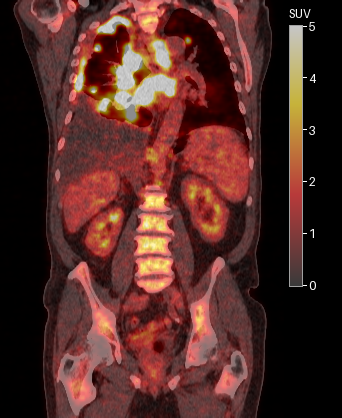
PET/CT with FDG, coronal reformat; PET fused with CT.
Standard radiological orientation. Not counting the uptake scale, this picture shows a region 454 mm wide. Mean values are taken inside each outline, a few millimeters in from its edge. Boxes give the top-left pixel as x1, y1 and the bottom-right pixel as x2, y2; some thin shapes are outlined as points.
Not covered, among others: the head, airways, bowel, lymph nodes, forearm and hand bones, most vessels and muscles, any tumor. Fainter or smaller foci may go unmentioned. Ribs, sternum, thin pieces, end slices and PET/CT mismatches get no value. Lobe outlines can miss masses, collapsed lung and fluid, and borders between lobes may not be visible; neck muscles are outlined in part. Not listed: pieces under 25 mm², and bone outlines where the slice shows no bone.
The plane lies in the back part of the trunk.
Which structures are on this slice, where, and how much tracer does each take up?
Left adrenal gland: x1=182 y1=161 x2=185 y2=164. The right adrenal gland is at x1=120 y1=191 x2=123 y2=194. Urinary bladder x1=130 y1=336 x2=148 y2=350: peak SUV 2.6 in this picture. Left kidney, x1=181 y1=174 x2=228 y2=241, SUVmean about 2.1, above the liver. Right kidney x1=85 y1=206 x2=123 y2=254: SUVmean about 2.3, above the liver. The liver is at x1=63 y1=171 x2=118 y2=231, SUVmean about 1.6. Left lower lobe x1=174 y1=73 x2=246 y2=153: SUVmean about 0.7, below the liver. The left upper lobe is at x1=164 y1=9 x2=231 y2=74, SUVmean about 0.5, well below the liver. The spleen is at x1=183 y1=126 x2=248 y2=201, SUVmean about 1.7, similar to the liver. Aorta x1=150 y1=99 x2=182 y2=177 and x1=164 y1=37 x2=185 y2=57: SUVmean about 1.6, similar to the liver. Left iliac vein x1=164 y1=287 x2=182 y2=310: SUVmean about 1.6, similar to the liver. Right iliac vein: x1=124 y1=292 x2=137 y2=308. The pulmonary artery is at x1=179 y1=64 x2=201 y2=81, SUVmean about 1.1, below the liver. Left gluteus medius, x1=214 y1=268 x2=248 y2=348, SUVmean about 0.5. The right gluteus medius is at x1=56 y1=279 x2=81 y2=355, SUVmean about 0.5. The left gluteus minimus is at outline 211,298 215,302 217,320 220,322 228,341 227,348 221,346 209,316, SUVmean about 0.6. The right gluteus minimus is at outline 82,294 86,294 90,302 92,321 81,344 68,353 66,351 77,335 80,321 82,320, SUVmean about 0.6. Left psoas, x1=171 y1=204 x2=191 y2=282, SUVmean about 0.7. The left iliopsoas is at x1=192 y1=274 x2=207 y2=297, SUVmean about 0.7. The right psoas is at x1=110 y1=214 x2=135 y2=290, SUVmean about 0.7. The right iliopsoas is at x1=94 y1=283 x2=119 y2=310, SUVmean about 0.6. Left ilium and acetabulum, outline 216,257 222,259 223,265 220,271 217,272 207,302 207,316 209,325 214,332 215,344 206,349 204,363 186,368 186,352 188,351 188,343 190,342 193,327 190,304 204,295, SUVmean about 1.7. Left inferior pubic (ischiopubic) ramus and ischium at x1=168 y1=375 x2=179 y2=389. The right ilium and acetabulum are at outline 82,261 87,266 95,295 104,306 114,313 114,331 120,354 119,363 116,361 110,363 108,361 108,358 115,353 112,348 110,350 103,342 87,338 93,325 91,302 82,281 77,276 72,276 71,278 68,276, SUVmean about 1.7. Right inferior pubic (ischiopubic) ramus: x1=129 y1=375 x2=139 y2=387. The sacrum is at x1=137 y1=277 x2=171 y2=291, SUVmean about 2.6. Right clavicle at x1=79 y1=0 x2=87 y2=6. The left femur is at x1=215 y1=351 x2=246 y2=396 and x1=200 y1=341 x2=217 y2=361, SUVmean about 0.9. Right femur, x1=57 y1=337 x2=111 y2=415, SUVmean about 1.1. The right humerus is at x1=30 y1=0 x2=60 y2=23, SUVmean about 0.5. Left scapula outline 213,0 235,0 237,25 248,54 251,69 251,83 247,91 244,64 236,35 235,22 229,13 216,6: SUVmean about 1.5. Right scapula x1=47 y1=11 x2=62 y2=33 and x1=67 y1=0 x2=75 y2=10: SUVmean about 1.5. The vertebrae (parts of 8 levels) are at x1=122 y1=0 x2=167 y2=14 and x1=138 y1=13 x2=157 y2=29 and x1=144 y1=26 x2=154 y2=33 and x1=145 y1=184 x2=159 y2=188 and x1=139 y1=193 x2=168 y2=211 and x1=136 y1=214 x2=173 y2=233 and x1=134 y1=236 x2=170 y2=254 and x1=135 y1=257 x2=173 y2=275, SUVmean about 3.1. Right ribs: x1=110 y1=4 x2=125 y2=12 and x1=132 y1=13 x2=135 y2=18 and x1=89 y1=22 x2=98 y2=27 and x1=79 y1=34 x2=84 y2=40 and x1=73 y1=47 x2=79 y2=53 and x1=71 y1=60 x2=78 y2=65 and x1=69 y1=73 x2=76 y2=81 and x1=69 y1=90 x2=75 y2=100 and x1=66 y1=111 x2=71 y2=123 and x1=58 y1=139 x2=64 y2=149 and x1=55 y1=169 x2=59 y2=179. Left ribs: x1=166 y1=0 x2=176 y2=3 and x1=190 y1=7 x2=200 y2=16 and x1=158 y1=9 x2=162 y2=16 and x1=208 y1=19 x2=215 y2=25 and x1=216 y1=32 x2=223 y2=40 and x1=223 y1=47 x2=229 y2=55 and x1=230 y1=62 x2=235 y2=70 and x1=235 y1=81 x2=240 y2=91 and x1=238 y1=101 x2=244 y2=113 and x1=246 y1=127 x2=250 y2=140 and x1=249 y1=157 x2=252 y2=168 and x1=247 y1=195 x2=250 y2=205.
On PET there is increased uptake at x1=110 y1=216 x2=116 y2=220, in or next to the right kidney (peak SUV 4.8 in this picture).
Increased uptake in the chest, right of the midline covers x1=87 y1=36 x2=176 y2=123 (peak over SUV 5, where the scale ends). An area of increased uptake lies in the chest, right of the midline, covering x1=96 y1=15 x2=131 y2=35; peak over SUV 5, where the scale ends. Focal uptake in the chest, near the midline, next to the aorta, at x1=146 y1=36 x2=171 y2=70: peak over SUV 5, where the scale ends. An area of increased uptake lies in the chest, right of the midline, next to a right rib, covering x1=74 y1=56 x2=86 y2=91; peak over SUV 5, where the scale ends. Focal uptake in the right lung field, at x1=93 y1=43 x2=101 y2=51: peak over SUV 5, where the scale ends. A focus of increased uptake lies in the left lung field, in or next to the left upper lobe, at x1=185 y1=37 x2=190 y2=44; peak over SUV 5, where the scale ends.